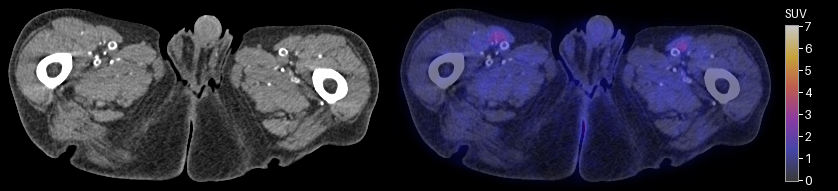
18F-FDG PET/CT, axial slice; CT on the left, PET fused with CT on the right.
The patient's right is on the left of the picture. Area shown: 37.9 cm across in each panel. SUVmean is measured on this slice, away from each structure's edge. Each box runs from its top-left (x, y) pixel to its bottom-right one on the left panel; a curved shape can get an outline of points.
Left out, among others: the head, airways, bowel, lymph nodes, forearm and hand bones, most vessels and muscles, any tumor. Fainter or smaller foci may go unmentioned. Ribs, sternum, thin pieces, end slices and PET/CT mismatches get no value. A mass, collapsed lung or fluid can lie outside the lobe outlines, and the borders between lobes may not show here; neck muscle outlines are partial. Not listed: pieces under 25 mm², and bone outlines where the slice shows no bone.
Upper thighs.
Structures:
- Left gluteus maximus: (292, 114) to (326, 141); SUVmean 0.8
- Right gluteus maximus: (53, 102) to (104, 141); SUVmean 0.8
- Left femur: (312, 67) to (347, 103); SUVmean 0.6
- Right femur: (36, 52) to (72, 88); SUVmean 0.6